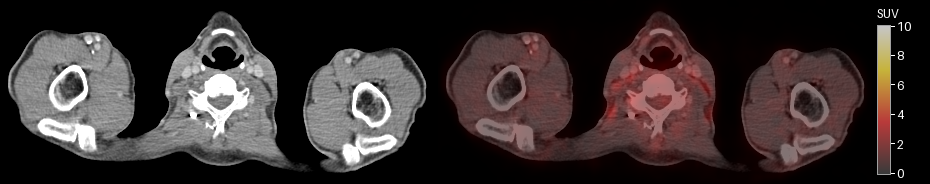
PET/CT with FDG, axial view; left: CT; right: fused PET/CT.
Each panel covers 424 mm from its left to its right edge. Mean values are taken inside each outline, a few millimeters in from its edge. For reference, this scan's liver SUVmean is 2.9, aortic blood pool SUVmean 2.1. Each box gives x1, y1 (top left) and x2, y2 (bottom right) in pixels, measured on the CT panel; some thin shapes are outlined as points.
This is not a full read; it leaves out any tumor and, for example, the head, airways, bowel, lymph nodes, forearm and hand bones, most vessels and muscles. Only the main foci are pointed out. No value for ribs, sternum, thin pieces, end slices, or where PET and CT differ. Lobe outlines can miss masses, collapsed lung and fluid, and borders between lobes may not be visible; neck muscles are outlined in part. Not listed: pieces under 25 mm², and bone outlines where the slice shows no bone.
Middle of the neck.
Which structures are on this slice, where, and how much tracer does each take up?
Structures:
- Left deep back muscles (part): x1=230 y1=124 x2=242 y2=140
- Right deep back muscles (part): x1=190 y1=127 x2=204 y2=137
- Left clavicle: x1=342 y1=145 x2=359 y2=162
- Right clavicle: x1=78 y1=126 x2=95 y2=148; SUVmean 0.8
- Left humerus: x1=352 y1=82 x2=390 y2=128; SUVmean 0.4
- Right humerus: x1=49 y1=65 x2=87 y2=112; SUVmean 0.5
- Left scapula: x1=356 y1=133 x2=395 y2=153; SUVmean 0.6
- Right scapula: x1=38 y1=116 x2=79 y2=140; SUVmean 0.5
- Cervical vertebrae (parts of two levels): x1=206 y1=75 x2=232 y2=89 and outline 233,81 237,92 249,89 245,98 247,102 230,112 224,119 221,134 214,137 216,119 209,111 194,105 190,90 202,93 205,83 213,89 224,90; SUVmean 1.8